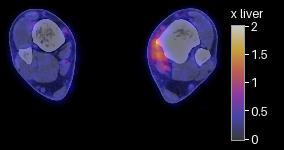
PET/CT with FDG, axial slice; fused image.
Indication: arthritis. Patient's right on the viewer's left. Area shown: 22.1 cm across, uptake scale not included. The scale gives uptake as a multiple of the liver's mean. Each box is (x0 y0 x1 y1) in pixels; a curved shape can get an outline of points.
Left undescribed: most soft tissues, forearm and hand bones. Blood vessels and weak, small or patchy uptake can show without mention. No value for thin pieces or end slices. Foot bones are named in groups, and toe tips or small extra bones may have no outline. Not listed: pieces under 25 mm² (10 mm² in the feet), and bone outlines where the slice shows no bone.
The slice passes through the lower legs.
Left fibula at (195 48 209 65). Right fibula at (18 48 32 64). Left tibia (156 19 200 64): mean uptake 0.1 times the liver's. Right tibia (32 19 65 51): mean uptake 0.1 times the liver's.
Focal uptake in the left lower leg, next to the left tibia, at (151 36 166 70): peak uptake 1.5 times the liver's mean. Blood vessels and other physiologic uptake can look like this, as can disease.